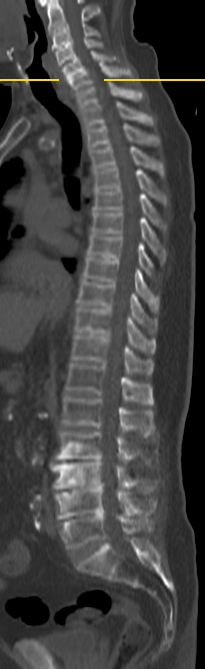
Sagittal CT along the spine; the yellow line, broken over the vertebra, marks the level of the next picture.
The slice is at C6.
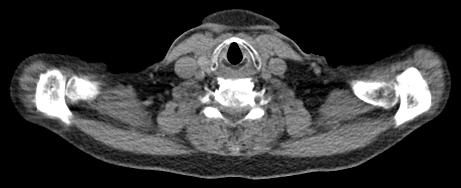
Axial CT, soft-tissue window.
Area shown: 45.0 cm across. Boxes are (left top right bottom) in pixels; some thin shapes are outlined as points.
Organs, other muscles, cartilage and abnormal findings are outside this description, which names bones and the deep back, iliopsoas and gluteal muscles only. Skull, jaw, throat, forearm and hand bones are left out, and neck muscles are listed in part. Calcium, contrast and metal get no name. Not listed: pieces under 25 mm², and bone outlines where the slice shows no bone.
C6 vertebra: (199 79 264 105) and (245 111 263 118) and (261 99 269 104). Part of C7: (204 108 221 116) and (250 108 261 113). Left clavicle: (352 81 399 104). The right clavicle is at (66 78 98 99). Left humerus: (415 68 422 77). The left scapula is at (395 68 430 125). Right scapula: (35 70 70 123). Left deep back muscles (part) at (241 120 275 149). The right deep back muscles (part) are at (188 119 226 147).